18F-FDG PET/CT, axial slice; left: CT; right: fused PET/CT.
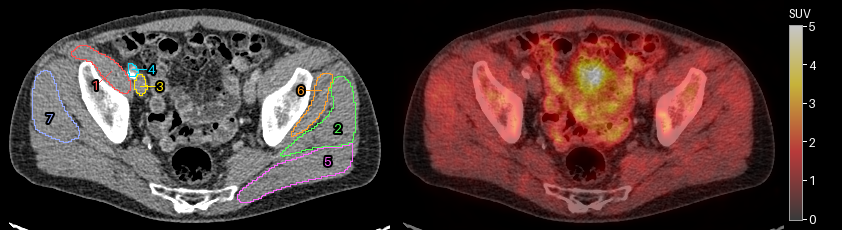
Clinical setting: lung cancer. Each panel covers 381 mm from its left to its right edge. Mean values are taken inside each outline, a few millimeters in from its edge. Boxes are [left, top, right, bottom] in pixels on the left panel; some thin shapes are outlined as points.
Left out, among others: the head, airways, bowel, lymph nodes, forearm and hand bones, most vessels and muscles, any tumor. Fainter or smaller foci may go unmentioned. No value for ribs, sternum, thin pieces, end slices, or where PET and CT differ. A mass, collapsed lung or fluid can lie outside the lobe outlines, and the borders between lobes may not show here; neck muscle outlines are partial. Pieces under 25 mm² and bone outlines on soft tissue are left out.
Pelvis.
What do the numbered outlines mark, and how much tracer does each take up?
1: right iliopsoas muscle, mean SUV 1.3
2: left gluteus medius, mean SUV 1.3
3: right external iliac vein
4: right external iliac artery
5: left gluteus maximus, mean SUV 0.9
6: left gluteus minimus, mean SUV 1.2
7: right gluteus medius, mean SUV 1.5
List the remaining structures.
Left external iliac artery: [251, 68, 261, 79]
Left external iliac vein: [243, 77, 255, 102]
Right gluteus maximus: [32, 133, 150, 201]; mean SUV 1.0
Right gluteus minimus: outline 60,63 68,63 73,68 79,99 98,125 99,133 75,118 63,99 57,72; mean SUV 1.4
Left iliopsoas muscle: [257, 48, 321, 95]; mean SUV 1.3
Left iliac bone: [262, 68, 312, 146]; mean SUV 1.9
Right iliac bone: [79, 62, 128, 142]; mean SUV 1.8
Sacrum: [149, 183, 236, 212]; mean SUV 0.7
There is increased uptake at [187, 66, 209, 86] (peak above the display maximum of SUV 5).